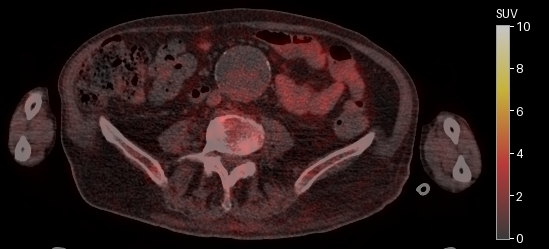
PET/CT with FDG, transverse slice; PET fused with CT.
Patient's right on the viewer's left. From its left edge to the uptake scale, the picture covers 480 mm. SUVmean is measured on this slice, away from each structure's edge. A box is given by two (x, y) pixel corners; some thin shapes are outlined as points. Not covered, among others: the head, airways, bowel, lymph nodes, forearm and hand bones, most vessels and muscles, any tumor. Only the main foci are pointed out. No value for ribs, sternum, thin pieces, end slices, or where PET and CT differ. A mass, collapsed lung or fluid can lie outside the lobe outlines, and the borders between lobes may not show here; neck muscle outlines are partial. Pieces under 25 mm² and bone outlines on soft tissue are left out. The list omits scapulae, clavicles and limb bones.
Level of the iliac crests.
Anatomy and uptake:
Aorta: (217, 46)-(270, 101); SUVmean 0.9
Inferior vena cava: (208, 91)-(220, 104)
Left deep back muscles: (237, 180)-(290, 219); SUVmean 0.8
Right deep back muscles: (164, 168)-(219, 219); SUVmean 0.7
Left psoas: (264, 120)-(291, 153); SUVmean 0.9
Right psoas: (160, 122)-(190, 152); SUVmean 0.8
Left hip bone: outline (371, 131) (373, 139) (362, 152) (326, 168) (307, 189) (295, 192) (295, 182) (304, 169); SUVmean 1.2
Right hip bone: outline (101, 116) (124, 139) (159, 163) (166, 177) (165, 185) (157, 184) (139, 162) (106, 139) (98, 122); SUVmean 1.1
Vertebrae (parts of two levels): outline (224, 116) (253, 120) (263, 131) (262, 142) (253, 152) (238, 155) (212, 148) (202, 154) (216, 159) (228, 176) (238, 166) (250, 168) (251, 175) (238, 178) (228, 188) (230, 209) (224, 209) (221, 204) (226, 190) (218, 173) (211, 170) (210, 175) (206, 175) (206, 165) (200, 159) (180, 159) (202, 153) (208, 142) (206, 131) (209, 123) and (248, 162)-(256, 173); SUVmean 1.7